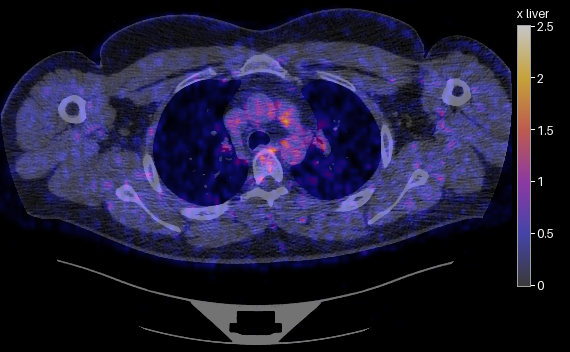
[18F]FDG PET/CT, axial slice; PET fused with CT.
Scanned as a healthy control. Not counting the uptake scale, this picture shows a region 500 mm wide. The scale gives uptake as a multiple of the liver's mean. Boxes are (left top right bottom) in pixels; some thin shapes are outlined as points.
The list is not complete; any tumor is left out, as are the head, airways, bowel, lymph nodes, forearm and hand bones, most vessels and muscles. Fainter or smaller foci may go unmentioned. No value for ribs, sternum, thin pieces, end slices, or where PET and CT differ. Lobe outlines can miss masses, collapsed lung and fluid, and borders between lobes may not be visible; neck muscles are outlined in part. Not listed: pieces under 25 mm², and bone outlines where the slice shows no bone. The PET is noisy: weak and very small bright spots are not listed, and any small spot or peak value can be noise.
The slice passes through the chest.
The left lower lobe is at (305 188 335 198). Left upper lobe, (292 83 380 196), mean uptake 0.3 times the liver's. Right upper lobe (155 82 244 204): mean uptake 0.3 times the liver's. The aorta is at (247 94 277 124) and (281 134 306 162), mean uptake 0.8 times the liver's. The pulmonary artery is at (278 101 302 136), mean uptake 1.2 times the liver's. The left deep back muscles are at (275 197 307 223), mean uptake 0.3 times the liver's. The right deep back muscles are at (235 198 267 225), mean uptake 0.3 times the liver's. Left humerus (442 78 470 105): mean uptake 0.2 times the liver's. The right humerus is at (58 95 85 123), mean uptake 0.2 times the liver's. The left scapula is at outline 416,169 426,172 425,182 407,190 389,211 369,222 378,212 389,207 398,198, mean uptake 0.3 times the liver's. Right scapula, outline 124,184 134,190 153,215 177,226 179,230 173,230 156,221 137,203 119,198 116,191, mean uptake 0.4 times the liver's. Sternum: (240 54 285 77). Vertebra, (252 151 282 182) and (243 188 287 205), mean uptake 0.8 times the liver's. Right ribs at (177 72 204 90) and (143 155 160 191) and (183 202 229 219). Left ribs at (318 72 354 90) and (381 124 391 166) and (337 189 373 210).